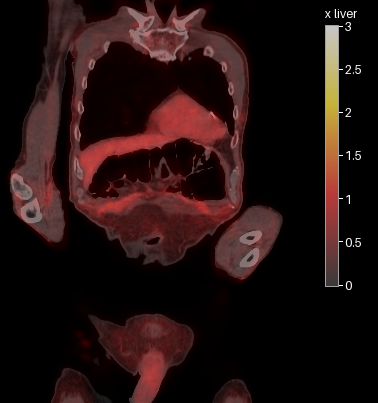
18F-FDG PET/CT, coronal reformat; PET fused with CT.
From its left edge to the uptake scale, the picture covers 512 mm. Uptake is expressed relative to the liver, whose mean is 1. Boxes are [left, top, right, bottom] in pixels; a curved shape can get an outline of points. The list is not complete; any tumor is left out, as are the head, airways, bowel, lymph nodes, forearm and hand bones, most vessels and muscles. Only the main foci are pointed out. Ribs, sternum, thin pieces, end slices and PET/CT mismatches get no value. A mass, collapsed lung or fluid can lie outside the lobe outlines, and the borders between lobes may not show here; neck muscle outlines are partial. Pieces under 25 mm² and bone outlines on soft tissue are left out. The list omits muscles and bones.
The plane lies in the front part of the trunk.
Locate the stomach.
At [156, 163, 171, 179].
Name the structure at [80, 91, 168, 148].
Right middle lobe, mean uptake 0.1 times the liver's.
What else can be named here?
Left upper lobe: [169, 53, 233, 134]; mean uptake 0.1 times the liver's
Myocardium: [206, 117, 225, 137]; mean uptake 0.8 times the liver's
Right ventricle: [156, 92, 211, 140]; mean uptake 0.9 times the liver's
Liver: outline 145,136 157,136 168,141 168,143 163,144 161,147 152,147 150,150 139,148 130,153 110,154 98,167 96,173 93,174 91,182 85,190 84,173 80,166 80,158 87,148 91,145 112,144 113,142 127,141 132,138 144,138; here 1.0 times the whole liver's mean
Right upper lobe: [87, 44, 175, 94]; mean uptake 0.1 times the liver's